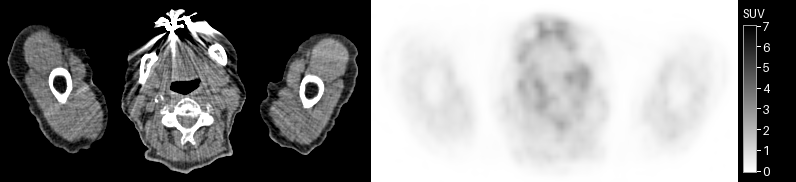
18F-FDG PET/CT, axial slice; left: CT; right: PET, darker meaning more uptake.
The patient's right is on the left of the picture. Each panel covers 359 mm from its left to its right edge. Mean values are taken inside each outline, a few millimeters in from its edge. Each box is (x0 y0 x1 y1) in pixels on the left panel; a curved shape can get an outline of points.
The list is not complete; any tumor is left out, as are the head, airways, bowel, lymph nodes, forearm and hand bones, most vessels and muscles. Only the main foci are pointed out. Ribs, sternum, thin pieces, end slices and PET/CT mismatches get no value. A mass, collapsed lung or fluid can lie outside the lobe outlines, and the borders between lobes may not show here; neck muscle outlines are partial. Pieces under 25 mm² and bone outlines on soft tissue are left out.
Level of the middle cervical spine.
Outlined structures:
Left humerus: (300 74 323 107); SUVmean about 0.4
Right humerus: (49 66 71 102); SUVmean about 0.4
Cervical vertebra: (160 98 213 143); SUVmean about 1.3
Focal uptake at the level of the middle of the neck, over 4 cm in front of the spine, at (169 27 179 37): peak SUV 2.9 in this picture. A focus of increased uptake lies at the level of the middle of the neck, over 4 cm in front of the spine, near the midline, at (184 29 192 36); peak SUV 2.8 in this picture. A focus of increased uptake lies at the level of the middle of the neck, right of the midline, in front of the spine, at (165 82 170 93); peak SUV 2.7 in this picture.